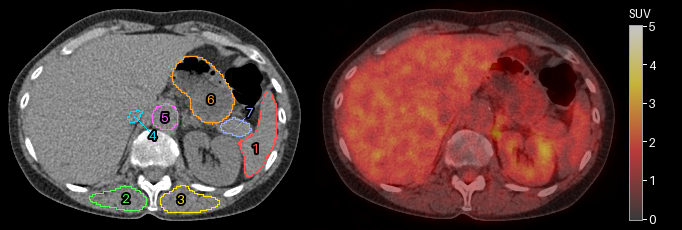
18F-FDG PET/CT, axial slice; left: CT; right: fused PET/CT.
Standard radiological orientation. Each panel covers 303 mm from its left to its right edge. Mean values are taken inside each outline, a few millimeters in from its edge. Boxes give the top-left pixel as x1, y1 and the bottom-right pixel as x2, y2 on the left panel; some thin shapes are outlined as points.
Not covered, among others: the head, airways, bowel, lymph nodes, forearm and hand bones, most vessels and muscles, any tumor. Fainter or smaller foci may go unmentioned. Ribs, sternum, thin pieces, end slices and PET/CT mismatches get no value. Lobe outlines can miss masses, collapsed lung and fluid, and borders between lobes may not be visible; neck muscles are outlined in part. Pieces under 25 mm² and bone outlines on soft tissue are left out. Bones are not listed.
Abdomen.
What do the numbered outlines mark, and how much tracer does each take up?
1: spleen, mean SUV 1.5
2: right paraspinal muscles, mean SUV 0.8
3: left paraspinal muscles, mean SUV 0.8
4: IVC
5: aorta, mean SUV 1.3
6: stomach with its contents, mean SUV 1.2
7: pancreas, mean SUV 1.6
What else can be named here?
Left adrenal: x1=183 y1=116 x2=194 y2=127
Left kidney: x1=184 y1=131 x2=240 y2=184; mean SUV 2.1
Liver: x1=26 y1=34 x2=202 y2=182; mean SUV 1.9